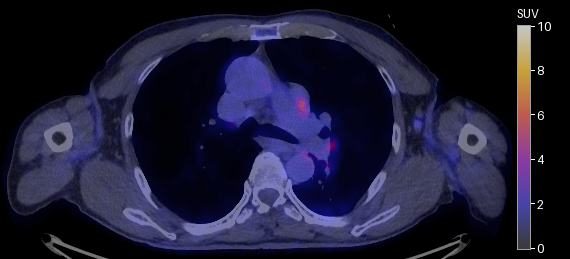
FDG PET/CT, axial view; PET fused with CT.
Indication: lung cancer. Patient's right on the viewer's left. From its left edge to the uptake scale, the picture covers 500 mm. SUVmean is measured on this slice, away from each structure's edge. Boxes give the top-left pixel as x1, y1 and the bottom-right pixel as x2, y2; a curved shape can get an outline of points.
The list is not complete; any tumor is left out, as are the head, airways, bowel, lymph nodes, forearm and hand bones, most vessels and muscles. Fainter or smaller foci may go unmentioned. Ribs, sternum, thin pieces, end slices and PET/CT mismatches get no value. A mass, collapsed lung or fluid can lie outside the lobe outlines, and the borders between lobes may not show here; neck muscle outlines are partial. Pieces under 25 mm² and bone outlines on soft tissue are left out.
The slice passes through the chest.
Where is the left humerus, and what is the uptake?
At x1=458 y1=124 x2=485 y2=153; SUVmean 0.5.
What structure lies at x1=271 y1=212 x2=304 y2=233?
Left deep back muscles, SUVmean 0.9.
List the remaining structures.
Right scapula: outline 127,207 140,210 161,229 173,233 175,237 170,238 149,224 130,219 124,213; SUVmean 1.1
Pulmonary artery: x1=275 y1=92 x2=323 y2=152; SUVmean 1.9 away from the focus
Left ribs: x1=380 y1=68 x2=395 y2=93 and x1=392 y1=126 x2=399 y2=152 and x1=365 y1=174 x2=384 y2=202 and outline 288,183 298,200 312,212 324,217 346,219 348,222 341,226 307,222 285,192
Sternum: x1=249 y1=23 x2=281 y2=39
Right lower lobe: outline 251,139 260,149 251,162 250,172 243,181 242,195 238,200 241,159
Left scapula: outline 395,206 398,207 397,211 386,220 369,226 357,235 352,232 355,226 361,225
Right ribs: x1=138 y1=61 x2=157 y2=84 and x1=125 y1=115 x2=132 y2=137 and x1=135 y1=170 x2=156 y2=207 and outline 246,182 251,195 231,226 201,233 191,232 186,227 212,223 227,215 242,198
Left lower lobe: x1=292 y1=158 x2=365 y2=215; SUVmean 1.1
Left upper lobe: x1=266 y1=37 x2=393 y2=189; SUVmean 0.5
Right humerus: x1=44 y1=122 x2=72 y2=151; SUVmean 0.5
Vertebrae (parts of two levels): x1=267 y1=155 x2=285 y2=176 and x1=250 y1=158 x2=261 y2=178 and x1=252 y1=183 x2=285 y2=208 and x1=258 y1=207 x2=267 y2=212 and x1=286 y1=208 x2=300 y2=219 and x1=237 y1=210 x2=250 y2=222
Right upper lobe: x1=132 y1=39 x2=257 y2=223; SUVmean 0.3
Right deep back muscles: x1=237 y1=214 x2=264 y2=233; SUVmean 1.0
Aorta: x1=228 y1=57 x2=271 y2=98 and x1=288 y1=153 x2=314 y2=183; SUVmean 1.9
Focal uptake at the edge of the pulmonary artery, at x1=298 y1=98 x2=305 y2=111: peak SUV 5.1 in this picture.